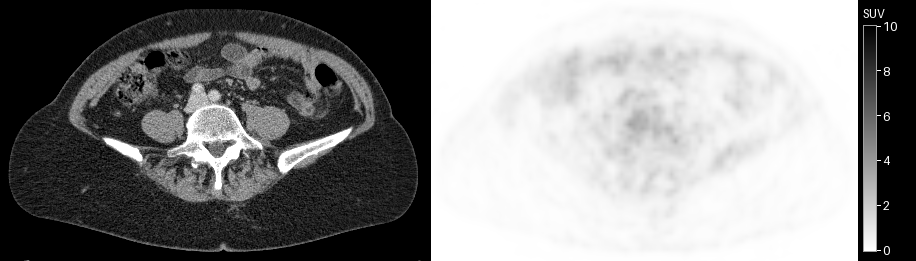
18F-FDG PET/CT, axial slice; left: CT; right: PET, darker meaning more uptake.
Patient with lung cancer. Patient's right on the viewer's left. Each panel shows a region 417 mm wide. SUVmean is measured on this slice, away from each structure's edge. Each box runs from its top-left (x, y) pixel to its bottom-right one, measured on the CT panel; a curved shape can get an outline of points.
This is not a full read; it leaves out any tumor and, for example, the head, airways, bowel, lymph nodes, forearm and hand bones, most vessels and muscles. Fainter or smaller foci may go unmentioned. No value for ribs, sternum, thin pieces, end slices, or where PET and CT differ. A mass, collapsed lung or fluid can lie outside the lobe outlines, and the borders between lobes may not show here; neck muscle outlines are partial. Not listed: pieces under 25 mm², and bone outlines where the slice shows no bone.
Level of the iliac crests.
Structures:
Left common iliac artery: (209, 90) to (221, 100)
Right common iliac artery: (192, 83) to (203, 93)
Left common iliac vein: (199, 94) to (208, 104)
Right common iliac vein: (185, 95) to (199, 112)
Left deep back muscles: (225, 163) to (273, 199); SUVmean 1.0
Right deep back muscles: (148, 163) to (213, 200); SUVmean 0.8
Left psoas: (243, 104) to (287, 139); SUVmean 0.9
Right psoas: (143, 110) to (182, 140); SUVmean 1.1
Left ilium: outline (346, 129) (350, 129) (347, 136) (335, 145) (303, 157) (285, 172) (280, 171) (277, 164) (286, 150); SUVmean 1.4
Right ilium: outline (103, 138) (111, 138) (138, 149) (141, 160) (123, 154) (106, 143)
Vertebra: outline (206, 106) (230, 109) (248, 136) (261, 144) (261, 148) (240, 148) (238, 157) (227, 161) (221, 169) (219, 188) (216, 188) (216, 170) (204, 157) (197, 160) (184, 152) (168, 156) (169, 149) (181, 146) (188, 139) (189, 118); SUVmean 2.3